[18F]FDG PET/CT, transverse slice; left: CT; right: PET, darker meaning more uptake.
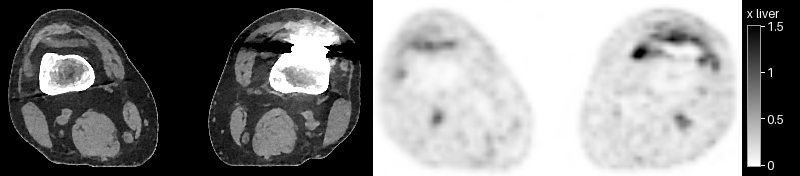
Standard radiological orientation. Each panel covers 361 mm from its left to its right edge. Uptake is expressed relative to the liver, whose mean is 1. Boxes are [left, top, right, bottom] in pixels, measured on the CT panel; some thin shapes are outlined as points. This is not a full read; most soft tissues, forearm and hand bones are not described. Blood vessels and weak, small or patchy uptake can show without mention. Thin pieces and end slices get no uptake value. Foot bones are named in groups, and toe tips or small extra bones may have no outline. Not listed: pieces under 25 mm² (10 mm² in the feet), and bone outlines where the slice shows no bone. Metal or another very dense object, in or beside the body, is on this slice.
Thighs.
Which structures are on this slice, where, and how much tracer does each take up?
Left femur [270, 30, 333, 94]: mean uptake 0.1 times the liver's away from the focus. The right femur is at [39, 52, 93, 94], mean uptake 0.1 times the liver's.
There is a focus of increased uptake in the left thigh (peak above 1.5 times the liver's mean, the top of the scale), at [259, 45, 278, 59]. A focus of increased uptake lies at the edge of the left femur, at [280, 30, 329, 44]; peak above 1.5 times the liver's mean, the top of the scale. There is a focus of increased uptake in the left thigh, next to the left femur (peak uptake 1.1 times the liver's mean), at [326, 54, 340, 63]. There is a focus of increased uptake in the right thigh, next to the right femur (peak uptake 0.9 times the liver's mean), at [52, 43, 59, 48]. A blood vessel, other physiologic uptake, inflammation or a lesion can look like this.